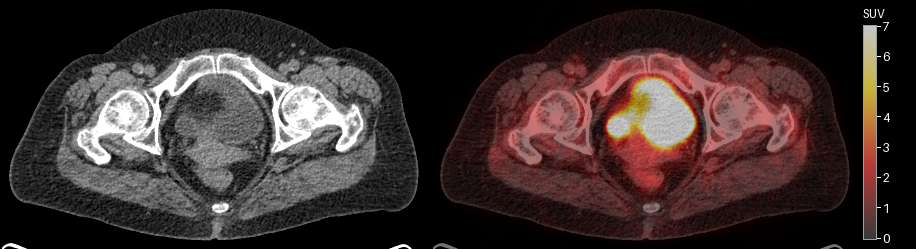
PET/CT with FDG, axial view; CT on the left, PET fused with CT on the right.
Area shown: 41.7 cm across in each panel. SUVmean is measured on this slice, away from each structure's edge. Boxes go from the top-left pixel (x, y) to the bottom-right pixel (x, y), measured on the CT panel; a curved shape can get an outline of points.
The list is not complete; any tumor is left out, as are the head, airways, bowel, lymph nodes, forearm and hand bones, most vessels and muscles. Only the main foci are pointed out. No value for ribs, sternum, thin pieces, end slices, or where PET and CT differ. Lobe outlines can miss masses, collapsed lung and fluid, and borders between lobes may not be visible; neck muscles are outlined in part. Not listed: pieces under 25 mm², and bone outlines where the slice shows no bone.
Pelvis.
Urinary bladder, (195, 76) to (262, 143) and (176, 108) to (203, 136), peak over SUV 7, where the scale ends. Left femoral artery at (290, 60) to (300, 70). Right femoral artery at (133, 63) to (143, 73). Left femoral vein: (279, 63) to (290, 73). Right femoral vein: (144, 66) to (155, 76). The left gluteus maximus is at (242, 146) to (372, 216), SUVmean about 0.8. Right gluteus maximus (60, 157) to (192, 216): SUVmean about 0.8. Left iliopsoas, (298, 64) to (333, 96), SUVmean about 1.1. Right iliopsoas, (107, 71) to (135, 86), SUVmean about 1.1. The left acetabulum and pubic bone are at outline (221, 54) (249, 58) (262, 74) (289, 83) (292, 88) (281, 98) (278, 111) (282, 118) (284, 114) (291, 123) (309, 129) (309, 136) (271, 153) (276, 140) (271, 95) (256, 93) (235, 77) (217, 73) (216, 60), SUVmean about 1.5. Right acetabulum and pubic bone outline (197, 55) (212, 57) (212, 73) (197, 77) (181, 93) (167, 94) (161, 100) (156, 132) (161, 153) (151, 153) (125, 140) (125, 132) (149, 123) (153, 117) (153, 106) (144, 91) (163, 83) (182, 60): SUVmean about 1.5. Coccyx or lowest sacrum at (213, 203) to (227, 213). The left femur is at (282, 86) to (363, 150), SUVmean about 1.1. The right femur is at (76, 89) to (148, 163), SUVmean about 1.2.
On PET there is increased uptake at (176, 78) to (264, 149), in or next to the urinary bladder (peak over SUV 7, where the scale ends).